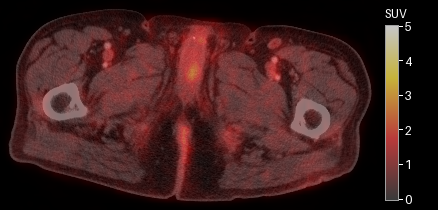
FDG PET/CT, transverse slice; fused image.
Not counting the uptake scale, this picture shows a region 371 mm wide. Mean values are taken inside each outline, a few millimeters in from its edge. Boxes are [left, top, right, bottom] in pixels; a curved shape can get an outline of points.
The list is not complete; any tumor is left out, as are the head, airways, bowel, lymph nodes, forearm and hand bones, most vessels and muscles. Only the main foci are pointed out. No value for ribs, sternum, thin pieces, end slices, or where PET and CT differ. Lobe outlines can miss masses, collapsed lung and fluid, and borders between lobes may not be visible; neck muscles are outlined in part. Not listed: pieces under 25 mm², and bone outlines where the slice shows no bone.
Upper thighs.
| Structure | Location | Uptake |
|---|---|---|
| left gluteus maximus | [223, 148, 334, 187] | SUVmean about 0.6 |
| right gluteus maximus | [28, 126, 139, 179] | SUVmean about 0.5 |
| left femur | [290, 99, 330, 138] | SUVmean about 0.5 |
| right femur | [42, 83, 88, 120] | SUVmean about 0.4 |